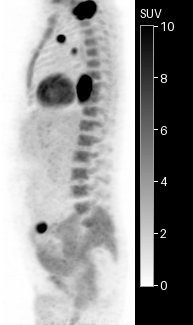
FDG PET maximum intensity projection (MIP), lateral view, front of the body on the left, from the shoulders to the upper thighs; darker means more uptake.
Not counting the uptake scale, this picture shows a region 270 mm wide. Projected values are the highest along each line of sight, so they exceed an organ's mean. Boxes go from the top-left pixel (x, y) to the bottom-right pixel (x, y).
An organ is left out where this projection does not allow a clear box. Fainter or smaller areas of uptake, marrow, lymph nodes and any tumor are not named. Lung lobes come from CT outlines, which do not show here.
From top to bottom:
- Heart: (28, 67) to (86, 112); peak above the display maximum of SUV 10
- Bladder: (35, 247) to (90, 285); SUV up to 5.1 here
- Kidney region: (66, 130) to (97, 191); SUV up to 4.2 here
Increased uptake at the level of the chest covers (76, 28) to (106, 108) (peak above the display maximum of SUV 10). There is a focus of increased uptake at the level of the chest (peak above the display maximum of SUV 10), at (105, 46) to (109, 50). A focus of increased uptake lies at the level of the chest, at (107, 83) to (109, 85); peak above the display maximum of SUV 10. Increased uptake at the level of the lower neck covers (66, 0) to (99, 20) (peak above the display maximum of SUV 10). There is a focus of increased uptake at the level of the chest (peak above the display maximum of SUV 10), at (54, 33) to (66, 46). Focal uptake at the level of the chest, at (68, 46) to (78, 57): SUV up to 8.6 here.
Further increased uptake at (34, 221) to (48, 234) (peak above the display maximum of SUV 10) lies outside the named organs, though on this projection it may overlap them.